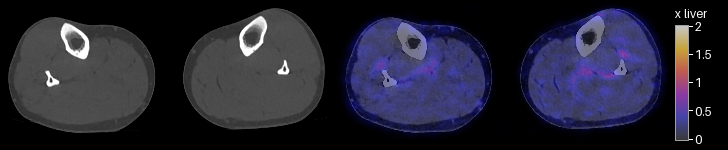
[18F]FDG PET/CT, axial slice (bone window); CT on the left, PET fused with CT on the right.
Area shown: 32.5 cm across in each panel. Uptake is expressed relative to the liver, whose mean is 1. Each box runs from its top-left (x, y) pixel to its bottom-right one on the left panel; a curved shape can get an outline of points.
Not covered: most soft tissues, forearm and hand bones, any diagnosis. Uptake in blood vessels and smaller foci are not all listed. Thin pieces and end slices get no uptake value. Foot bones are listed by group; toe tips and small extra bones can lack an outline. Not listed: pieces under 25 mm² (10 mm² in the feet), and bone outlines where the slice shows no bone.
The slice passes through the lower legs.
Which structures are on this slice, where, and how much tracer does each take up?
| Structure | Location | Uptake |
|---|---|---|
| left fibula | (278, 59) to (290, 74) | - |
| right fibula | (45, 70) to (58, 86) | - |
| left tibia | (240, 15) to (268, 57) | mean uptake 0.1 times the liver's |
| right tibia | (60, 21) to (90, 58) | mean uptake 0.1 times the liver's |